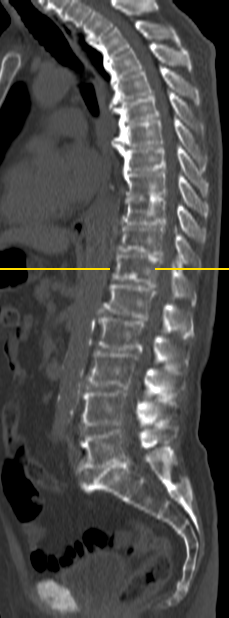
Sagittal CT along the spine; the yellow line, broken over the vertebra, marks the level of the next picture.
The line runs through the body of T12.
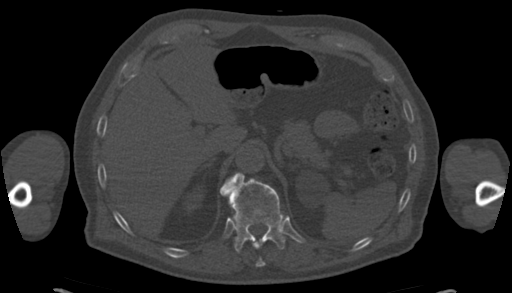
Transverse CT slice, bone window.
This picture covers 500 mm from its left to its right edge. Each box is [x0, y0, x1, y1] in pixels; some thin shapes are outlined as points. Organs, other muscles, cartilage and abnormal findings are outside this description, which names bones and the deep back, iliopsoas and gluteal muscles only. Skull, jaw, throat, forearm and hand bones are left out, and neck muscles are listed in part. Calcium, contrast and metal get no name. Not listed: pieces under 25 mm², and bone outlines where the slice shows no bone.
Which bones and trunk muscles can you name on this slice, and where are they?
The part of T11 is at [257, 258, 263, 266]. The T12 vertebra is at [220, 173, 285, 251]. Left 8th rib: [403, 99, 413, 121]. Left 9th rib: [409, 144, 416, 161]. Left 10th rib: [398, 189, 410, 211]. The left 11th rib is at [352, 238, 371, 249]. Left 12th rib: [283, 217, 303, 242]. Right 8th rib at [97, 115, 106, 135]. The right 9th rib is at [98, 164, 105, 186]. Right 10th rib: [114, 212, 131, 232]. Right 11th rib: [163, 247, 187, 257]. Right 12th rib: [226, 218, 234, 233]. Left humerus at [475, 179, 504, 206]. Right humerus: [8, 180, 32, 208]. Left deep back muscles: [266, 244, 325, 268]. Right deep back muscles at [191, 244, 254, 268].